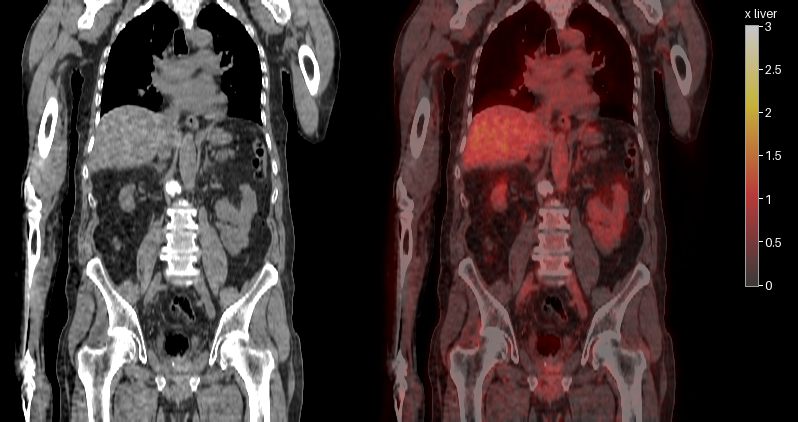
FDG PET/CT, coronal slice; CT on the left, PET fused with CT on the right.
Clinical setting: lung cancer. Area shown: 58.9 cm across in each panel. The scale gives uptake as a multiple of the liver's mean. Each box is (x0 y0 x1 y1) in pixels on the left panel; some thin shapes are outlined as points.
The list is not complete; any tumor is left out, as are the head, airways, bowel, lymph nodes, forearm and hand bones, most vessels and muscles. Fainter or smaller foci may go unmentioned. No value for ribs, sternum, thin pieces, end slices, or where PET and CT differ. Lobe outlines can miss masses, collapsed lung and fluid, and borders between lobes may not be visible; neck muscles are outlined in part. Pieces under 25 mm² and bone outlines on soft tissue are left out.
The plane lies in the middle of the trunk.
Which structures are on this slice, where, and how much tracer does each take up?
The left adrenal is at (203 150 213 168). Right adrenal at (152 163 163 171). Right kidney, (118 184 135 212), about 0.9 x liver. Liver, (89 106 166 171) and (172 131 179 146), mean uptake on this slice 1.0 times the whole liver's mean. Lower lobe of the left lung at (229 106 261 124). Lower lobe of the right lung: outline 133,97 146,97 147,100 151,100 152,97 161,97 161,102 157,108 148,108 147,105 138,105 137,102 122,102 121,105 114,105 113,108 108,108 107,112 102,112 101,115 102,103 132,100. The middle lobe of the right lung is at (102 78 160 102), about 0.3 x liver. Upper lobe of the left lung (198 6 261 112): about 0.2 x liver. Upper lobe of the right lung (105 3 177 80): about 0.2 x liver. The pancreas is at (216 150 234 158), about 0.3 x liver. The stomach with its contents is at (205 128 231 143), about 0.5 x liver. Heart muscle: (206 94 225 118). Left atrium (171 78 213 112): about 0.6 x liver. Left ventricle: (210 103 212 108). Aorta (179 131 195 190) and (193 31 212 43): about 0.7 x liver. Left iliac vein, (194 278 214 318), about 0.6 x liver. The right iliac vein is at (144 272 160 305), about 0.7 x liver. IVC (158 106 178 158): about 0.7 x liver. Portal or splenic vein: (212 150 215 155). Pulmonary artery (161 50 213 77): about 0.7 x liver. Left gluteus medius, (268 284 286 352), about 0.2 x liver. Right gluteus medius, (68 281 92 352), about 0.3 x liver. Left gluteus minimus, (251 294 267 346), about 0.2 x liver. Right gluteus minimus (85 288 107 346): about 0.3 x liver. Left iliopsoas muscle outline 201,213 204,213 206,221 214,231 225,259 226,271 222,290 228,291 229,288 241,288 242,284 248,281 252,275 257,275 257,280 253,284 252,290 249,290 242,299 238,299 228,308 224,308 221,305 218,294 210,287 210,281 205,274 200,240: about 0.2 x liver. The right iliopsoas muscle is at outline 151,225 158,225 160,231 156,262 147,287 133,305 130,305 111,287 111,281 114,284 121,284 122,281 136,283 138,280 137,259 139,250, about 0.3 x liver. Left iliac bone and acetabulum, outline 267,263 277,272 277,280 271,284 271,287 264,290 254,303 247,328 248,340 232,340 231,343 228,343 227,346 222,346 221,349 219,346 216,353 217,358 210,365 210,353 222,316 227,312 229,306 233,306 238,300 242,300 252,290, about 0.2 x liver. Left ischiopubic ramus: (189 375 198 390). The right iliac bone and acetabulum are at outline 95,256 99,259 102,271 110,287 116,291 122,300 125,300 131,306 135,313 146,353 146,362 141,362 138,346 128,343 124,337 111,337 111,334 108,333 110,325 105,297 95,281 87,274 87,263 90,262 90,259 94,259, about 0.2 x liver. Right ischiopubic ramus: (155 375 165 390). Sacrum at (187 281 190 283). The left femur is at (221 338 273 421), about 0.1 x liver. Right femur (78 334 135 421): about 0.2 x liver. The left humerus is at (299 47 319 93), about 0.1 x liver. The right humerus is at (37 97 57 158) and (25 178 41 212), about 0.2 x liver. Left scapula, (262 0 290 24), about 0.2 x liver. The right scapula is at (78 0 110 27), about 0.3 x liver. Vertebrae (parts of six levels), (174 0 198 8) and (180 9 195 24) and (182 200 187 205) and (172 209 193 227) and (167 234 195 249) and (169 256 195 274), about 0.5 x liver. The right ribs are at (135 0 151 15) and (165 0 171 2) and (115 25 124 33) and (104 47 109 55) and (100 66 105 74) and (98 81 102 87) and (95 94 99 105) and (95 113 99 124) and (88 138 93 149) and (83 166 87 177) and (89 194 94 205). Left ribs at (218 0 235 15) and (246 25 253 37) and (258 47 263 55) and (261 63 265 71) and (262 78 267 87) and (261 94 264 105) and (261 113 265 124) and (266 134 270 149) and (273 163 276 174) and (272 191 277 202).